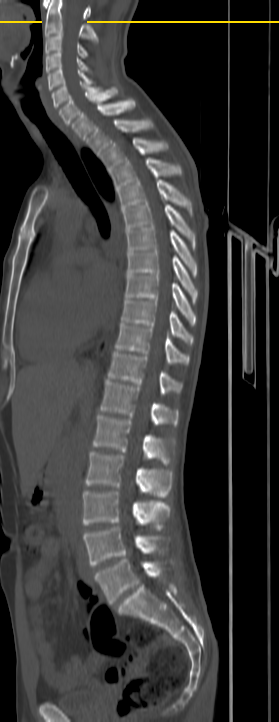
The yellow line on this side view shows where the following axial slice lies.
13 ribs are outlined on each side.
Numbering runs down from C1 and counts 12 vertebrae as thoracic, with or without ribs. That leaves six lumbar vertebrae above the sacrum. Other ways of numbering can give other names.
The line runs through the body of C2.
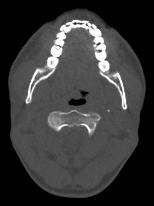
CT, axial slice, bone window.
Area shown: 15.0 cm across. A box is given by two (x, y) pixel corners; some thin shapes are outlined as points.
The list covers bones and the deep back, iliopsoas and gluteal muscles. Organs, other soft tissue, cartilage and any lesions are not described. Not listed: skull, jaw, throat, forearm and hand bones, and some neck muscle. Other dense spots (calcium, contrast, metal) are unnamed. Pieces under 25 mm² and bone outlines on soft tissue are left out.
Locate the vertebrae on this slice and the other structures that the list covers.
C2: (49, 110)-(99, 133)